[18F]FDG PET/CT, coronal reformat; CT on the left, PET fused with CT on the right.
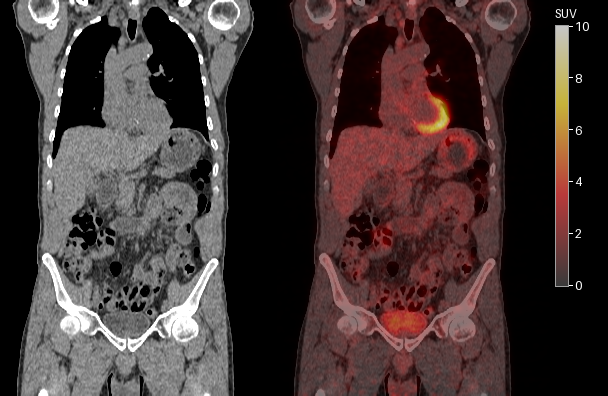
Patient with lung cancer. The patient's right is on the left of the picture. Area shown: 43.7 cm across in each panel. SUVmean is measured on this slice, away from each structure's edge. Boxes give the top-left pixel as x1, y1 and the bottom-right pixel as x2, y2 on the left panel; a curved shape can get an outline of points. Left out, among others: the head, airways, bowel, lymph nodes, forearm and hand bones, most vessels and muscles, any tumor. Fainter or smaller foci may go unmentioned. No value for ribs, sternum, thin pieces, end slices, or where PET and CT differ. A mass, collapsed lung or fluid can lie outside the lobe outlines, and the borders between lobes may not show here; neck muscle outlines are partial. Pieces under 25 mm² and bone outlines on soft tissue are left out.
The plane lies in the middle of the trunk.
Structures:
- Urinary bladder: x1=103 y1=312 x2=149 y2=335; peak SUV 4.9 in this picture
- Gallbladder: x1=86 y1=178 x2=95 y2=194; SUVmean 1.1
- Liver: x1=53 y1=126 x2=165 y2=219; SUVmean 2.0
- Left lower lobe: x1=171 y1=103 x2=207 y2=138; SUVmean 0.4
- Right middle lobe: x1=53 y1=86 x2=103 y2=155; SUVmean 0.5
- Left upper lobe: x1=143 y1=8 x2=203 y2=115; SUVmean 0.6
- Right upper lobe: x1=64 y1=17 x2=119 y2=89; SUVmean 0.5
- Pancreas: x1=114 y1=180 x2=133 y2=213 and x1=155 y1=167 x2=174 y2=177; SUVmean 1.7
- Stomach: x1=161 y1=128 x2=200 y2=172; SUVmean 2.1
- Myocardium: outline 151,99 160,99 165,103 172,121 169,127 161,128 154,132 145,132 136,127 135,124 143,128 160,128 166,123 166,116 157,104 150,102; SUVmean 6.4
- Left atrium: x1=129 y1=88 x2=148 y2=119; SUVmean 1.8
- Right atrium: x1=101 y1=98 x2=130 y2=127; SUVmean 1.6
- Left ventricle: x1=137 y1=103 x2=165 y2=127; SUVmean 3.1
- Aorta: outline 139,45 150,45 152,52 150,55 129,63 121,69 119,76 124,84 125,98 127,99 123,102 112,91 109,81 114,74 114,66 118,58 and x1=140 y1=221 x2=147 y2=234; SUVmean 1.4
- Left iliac artery: x1=162 y1=298 x2=166 y2=303
- Right iliac artery: x1=92 y1=291 x2=97 y2=297
- Left iliac or femoral vein: x1=161 y1=304 x2=166 y2=311
- Right iliac or femoral vein: x1=91 y1=298 x2=97 y2=307
- Inferior vena cava: x1=114 y1=128 x2=127 y2=136
- Portal and splenic vein: x1=118 y1=178 x2=127 y2=181
- Pulmonary artery: x1=123 y1=64 x2=146 y2=80; SUVmean 1.5
- Left gluteus medius: x1=208 y1=278 x2=223 y2=316; SUVmean 0.7
- Right gluteus medius: x1=34 y1=280 x2=43 y2=309
- Left gluteus minimus: x1=201 y1=276 x2=214 y2=322; SUVmean 0.8
- Right gluteus minimus: x1=44 y1=267 x2=52 y2=307; SUVmean 0.7
- Left iliopsoas: x1=167 y1=268 x2=203 y2=307 and x1=187 y1=336 x2=203 y2=357; SUVmean 0.8
- Right iliopsoas: x1=61 y1=274 x2=89 y2=305 and x1=51 y1=336 x2=67 y2=354; SUVmean 0.9
- Left hip bone: outline 213,257 217,259 217,264 205,280 195,311 191,314 181,314 174,321 172,331 170,329 169,335 165,337 161,337 158,331 151,331 141,344 131,352 128,348 129,340 135,340 143,336 161,313 167,312 173,306 182,304 191,294 208,261; SUVmean 1.4
- Right hip bone: outline 45,251 52,257 60,281 70,301 94,312 104,327 114,336 123,340 125,346 122,350 114,346 102,331 96,331 92,335 84,333 82,325 79,327 75,317 59,305 51,272 42,260 42,255; SUVmean 1.4
- Left clavicle: x1=178 y1=0 x2=190 y2=7
- Right clavicle: x1=76 y1=0 x2=86 y2=5
- Left femur: x1=172 y1=317 x2=197 y2=341 and x1=203 y1=392 x2=209 y2=395; SUVmean 1.0
- Right femur: x1=60 y1=313 x2=79 y2=333 and x1=38 y1=388 x2=47 y2=395; SUVmean 1.1
- Left humerus: x1=208 y1=0 x2=238 y2=29; SUVmean 0.6
- Right humerus: x1=28 y1=0 x2=58 y2=23; SUVmean 0.6
- Right scapula: x1=46 y1=17 x2=57 y2=29 and x1=70 y1=0 x2=73 y2=3
- Vertebra: x1=129 y1=0 x2=137 y2=5
- Right ribs: x1=90 y1=17 x2=99 y2=23 and x1=73 y1=30 x2=81 y2=35 and x1=65 y1=45 x2=69 y2=53 and x1=61 y1=69 x2=64 y2=78 and x1=58 y1=88 x2=62 y2=95 and x1=54 y1=105 x2=59 y2=115 and x1=49 y1=129 x2=53 y2=140 and x1=47 y1=156 x2=50 y2=166 and x1=47 y1=180 x2=50 y2=183
- Left ribs: x1=169 y1=17 x2=177 y2=23 and x1=188 y1=34 x2=194 y2=40 and x1=198 y1=54 x2=202 y2=63 and x1=201 y1=77 x2=205 y2=85 and x1=205 y1=96 x2=207 y2=106 and x1=206 y1=116 x2=212 y2=128 and x1=210 y1=139 x2=216 y2=147 and x1=213 y1=163 x2=217 y2=174 and x1=213 y1=186 x2=218 y2=190
Increased uptake in or close to the urinary bladder lies at x1=111 y1=313 x2=139 y2=329 and x1=134 y1=328 x2=138 y2=329; highest among them: peak SUV 4.9 in this picture.